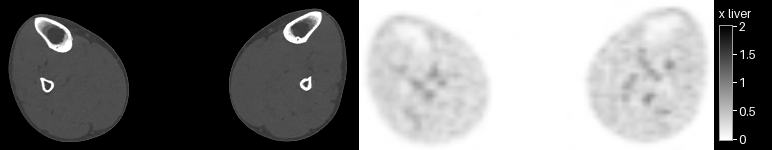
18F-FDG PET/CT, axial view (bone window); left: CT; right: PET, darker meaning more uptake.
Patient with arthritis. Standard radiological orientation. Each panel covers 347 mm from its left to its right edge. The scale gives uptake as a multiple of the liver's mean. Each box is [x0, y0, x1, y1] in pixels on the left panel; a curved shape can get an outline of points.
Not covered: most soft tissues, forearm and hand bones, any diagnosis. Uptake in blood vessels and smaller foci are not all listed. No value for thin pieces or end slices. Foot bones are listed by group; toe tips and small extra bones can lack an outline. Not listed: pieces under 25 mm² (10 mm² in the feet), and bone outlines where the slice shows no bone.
The slice passes through the lower legs.
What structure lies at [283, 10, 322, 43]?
Left tibia, mean uptake 0.1 times the liver's.
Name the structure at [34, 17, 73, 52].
Right tibia, mean uptake 0.1 times the liver's.
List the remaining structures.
Left fibula: [300, 76, 312, 91]
Right fibula: [40, 76, 54, 92]